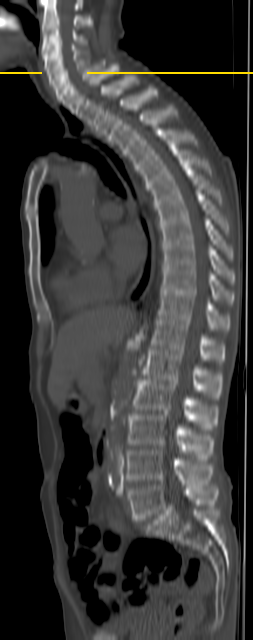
The yellow line on this side view shows where the following axial slice lies.
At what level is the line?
Level: C5.
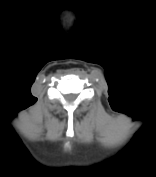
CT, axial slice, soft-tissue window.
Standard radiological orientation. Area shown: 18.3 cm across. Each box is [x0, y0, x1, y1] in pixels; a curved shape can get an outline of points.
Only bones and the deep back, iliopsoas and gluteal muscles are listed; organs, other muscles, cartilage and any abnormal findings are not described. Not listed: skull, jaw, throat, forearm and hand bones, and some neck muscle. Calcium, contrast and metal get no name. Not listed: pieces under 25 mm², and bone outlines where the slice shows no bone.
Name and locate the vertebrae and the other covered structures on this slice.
Structures:
C5 vertebra: [50, 75, 89, 92]
Part of C6: outline 50,88 55,89 68,104 72,104 77,99 81,93 78,91 81,88 81,92 90,88 93,93 82,99 69,115 56,96 49,95
Part of C7: [66, 115, 73, 136]
Left deep back muscles (part): [76, 120, 90, 139]
Right deep back muscles (part): [46, 116, 61, 136]